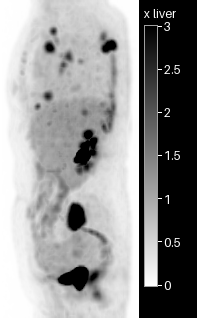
MIP of an FDG PET scan, seen from the left side, from the shoulders to the upper thighs; darker means more uptake.
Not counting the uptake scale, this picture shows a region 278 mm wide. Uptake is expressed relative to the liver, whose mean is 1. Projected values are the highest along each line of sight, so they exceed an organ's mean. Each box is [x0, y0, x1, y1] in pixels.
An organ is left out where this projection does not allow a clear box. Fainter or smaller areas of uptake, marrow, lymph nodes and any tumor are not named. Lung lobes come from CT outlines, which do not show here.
| Structure | Location | Uptake |
|---|---|---|
| liver | [23, 99, 109, 198] | around 1.1 on the scale as projected |
| bladder | [45, 264, 98, 290] | peak above the display maximum of 3 x liver |
| kidney region | [64, 127, 103, 188] | peak above the display maximum of 3 x liver |
Increased uptake at the level of the pelvis covers [66, 202, 86, 230] (peak above the display maximum of 3 x liver). There is a focus of increased uptake at the level of the chest (peak above the display maximum of 3 x liver), at [99, 32, 117, 53]. Focal uptake at the level of the chest, at [44, 39, 56, 53]: peak above the display maximum of 3 x liver. There is a focus of increased uptake at the level of the chest (up to 2.8 x liver), at [42, 92, 53, 100]. There is a focus of increased uptake at the level of the chest (up to 2.7 x liver), at [49, 27, 57, 35]. There is a focus of increased uptake at the level of the chest (up to 2.4 x liver), at [62, 49, 73, 63].
Further areas of uptake project over the abdomen or pelvis at [94, 269, 100, 280]; up to 2.7 x liver.